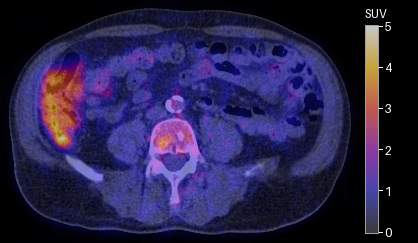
18F-FDG PET/CT, transverse slice; PET fused with CT.
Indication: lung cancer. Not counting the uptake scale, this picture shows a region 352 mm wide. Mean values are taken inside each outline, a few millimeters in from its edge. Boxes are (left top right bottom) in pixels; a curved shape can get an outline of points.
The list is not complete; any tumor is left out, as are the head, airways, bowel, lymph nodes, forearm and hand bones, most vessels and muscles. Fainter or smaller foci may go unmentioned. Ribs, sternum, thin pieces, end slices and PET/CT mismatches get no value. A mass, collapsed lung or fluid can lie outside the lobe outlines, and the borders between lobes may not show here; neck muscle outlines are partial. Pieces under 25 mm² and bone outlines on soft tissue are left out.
Lower abdomen, at the iliac crests.
Anatomy and uptake:
- Aorta: (167 98 183 111)
- Inferior vena cava: (147 106 166 119)
- Left deep back muscles: (181 172 243 221); SUVmean about 0.8
- Right deep back muscles: (104 174 169 221); SUVmean about 0.8
- Left psoas: (201 117 240 159); SUVmean about 1.0
- Right psoas: (109 120 145 161); SUVmean about 0.9
- Left ilium: (245 162 264 176)
- Right ilium: outline 65,154 80,160 95,173 101,174 101,182 92,181 78,172 65,161
- Vertebrae (parts of two levels): (148 119 204 202) and (145 163 150 175); SUVmean about 2.2
There is increased uptake outside the named organs at (57 133 65 141) (peak over SUV 5, where the scale ends).